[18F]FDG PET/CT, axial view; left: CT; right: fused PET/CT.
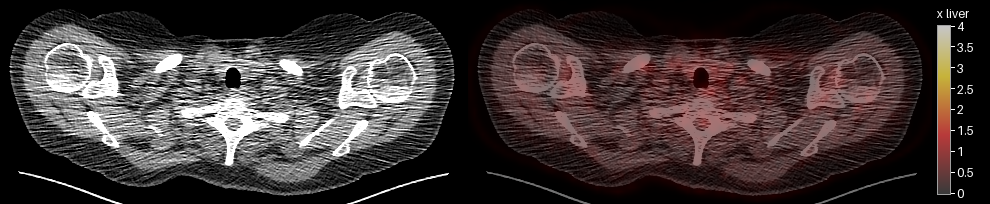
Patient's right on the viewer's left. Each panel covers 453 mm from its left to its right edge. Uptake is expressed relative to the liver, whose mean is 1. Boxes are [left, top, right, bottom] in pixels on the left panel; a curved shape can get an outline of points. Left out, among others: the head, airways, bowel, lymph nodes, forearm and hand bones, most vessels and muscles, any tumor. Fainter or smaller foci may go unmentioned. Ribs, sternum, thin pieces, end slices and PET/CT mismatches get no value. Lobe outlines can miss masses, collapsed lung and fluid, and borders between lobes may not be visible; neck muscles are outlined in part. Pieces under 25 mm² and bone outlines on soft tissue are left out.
Lower neck and top of the chest.
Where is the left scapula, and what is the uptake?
At [339, 67, 378, 116] and outline 358,119 367,121 366,128 350,142 347,152 334,155 333,152 352,128 353,121 and [301, 122, 329, 145]; mean uptake 0.5 times the liver's.
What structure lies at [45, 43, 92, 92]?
Right humerus, mean uptake 0.3 times the liver's.
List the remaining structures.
Left thyroid lobe: [232, 58, 248, 78]
Left clavicle: [279, 59, 302, 75]
Right scapula: [79, 56, 118, 101] and outline 90,111 100,115 104,125 117,142 117,146 103,141 101,132 87,117; mean uptake 0.5 times the liver's
Vertebrae (parts of two levels): [222, 98, 245, 105] and outline 222,107 248,109 252,119 265,121 269,126 242,135 235,144 229,165 226,163 226,138 215,126 201,122 201,118 211,118; mean uptake 0.5 times the liver's
Left deep back muscles: [238, 135, 268, 160]; mean uptake 0.3 times the liver's
Right thyroid lobe: [215, 55, 231, 74]
Left humerus: [365, 53, 415, 102]; mean uptake 0.3 times the liver's
Right clavicle: [153, 54, 182, 73]
Left rib: [253, 111, 286, 122]
Right rib: [182, 104, 218, 117]
Right deep back muscles: [195, 130, 225, 155]; mean uptake 0.3 times the liver's